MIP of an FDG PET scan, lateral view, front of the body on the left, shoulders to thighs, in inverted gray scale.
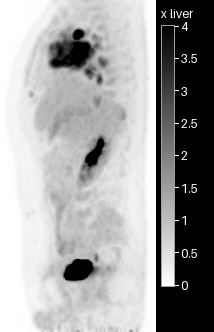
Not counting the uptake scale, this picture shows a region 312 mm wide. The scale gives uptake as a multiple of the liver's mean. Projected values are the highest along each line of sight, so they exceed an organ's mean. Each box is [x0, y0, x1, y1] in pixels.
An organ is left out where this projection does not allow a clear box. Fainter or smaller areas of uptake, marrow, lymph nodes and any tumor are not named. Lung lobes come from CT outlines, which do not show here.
The liver is at [34, 74, 126, 152], projected value about 1.1 x the liver's mean. Urinary bladder [59, 259, 98, 282]: peak over 4 x liver, where the scale ends. The kidney region is at [70, 129, 115, 192], peak over 4 x liver, where the scale ends.
An area of increased uptake lies at the level of the chest, covering [46, 26, 108, 84]; peak over 4 x liver, where the scale ends.